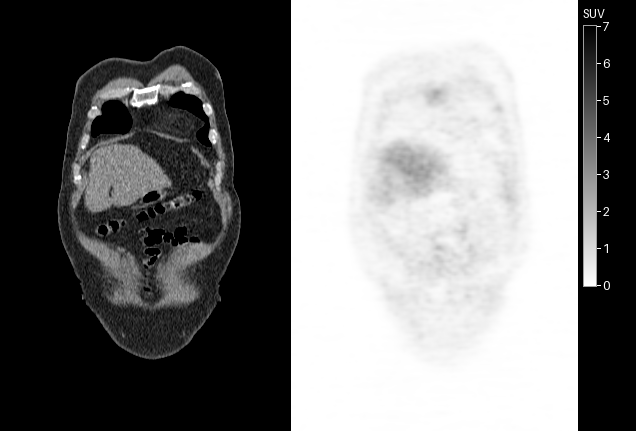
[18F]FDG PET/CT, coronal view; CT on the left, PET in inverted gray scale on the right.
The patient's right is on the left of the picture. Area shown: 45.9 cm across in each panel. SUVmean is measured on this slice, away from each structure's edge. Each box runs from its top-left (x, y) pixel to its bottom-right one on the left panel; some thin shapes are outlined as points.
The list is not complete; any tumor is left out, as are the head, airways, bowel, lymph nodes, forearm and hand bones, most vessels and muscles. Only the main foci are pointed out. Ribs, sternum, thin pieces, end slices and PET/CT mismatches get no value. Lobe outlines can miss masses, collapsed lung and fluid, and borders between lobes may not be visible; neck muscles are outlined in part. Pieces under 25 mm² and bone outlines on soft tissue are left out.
The plane lies in the front part of the trunk.
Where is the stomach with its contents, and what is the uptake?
At (140, 189) to (165, 203); mean SUV 0.2.
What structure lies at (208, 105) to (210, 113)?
Left rib.
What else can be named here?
Liver: (85, 142) to (170, 211); mean SUV 1.7
Sternum: (132, 84) to (157, 106)
Upper lobe of the left lung: outline (178, 94) (198, 99) (200, 108) (207, 118) (206, 138) (210, 145) (197, 140) (197, 133) (206, 125) (206, 122) (191, 111) (169, 104) (172, 97); mean SUV 0.3
Middle lobe of the right lung: (91, 101) to (130, 136); mean SUV 0.3